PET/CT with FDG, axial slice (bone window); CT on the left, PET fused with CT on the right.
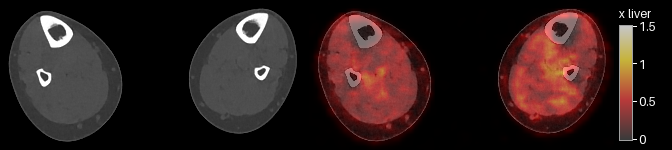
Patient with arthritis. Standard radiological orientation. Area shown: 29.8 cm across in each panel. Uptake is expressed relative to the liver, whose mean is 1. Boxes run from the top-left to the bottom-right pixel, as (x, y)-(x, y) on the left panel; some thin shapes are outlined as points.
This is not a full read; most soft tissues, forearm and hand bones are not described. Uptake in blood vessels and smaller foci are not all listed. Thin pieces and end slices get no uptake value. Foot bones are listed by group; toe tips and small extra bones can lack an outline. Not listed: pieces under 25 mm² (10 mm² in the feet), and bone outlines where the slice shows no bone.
Lower legs.
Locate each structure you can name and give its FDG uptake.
Left fibula: (254, 65)-(270, 81). Right fibula: (36, 68)-(52, 87). Left tibia (236, 12)-(269, 44): about 0.1 x liver. The right tibia is at (39, 14)-(72, 48), about 0.1 x liver.